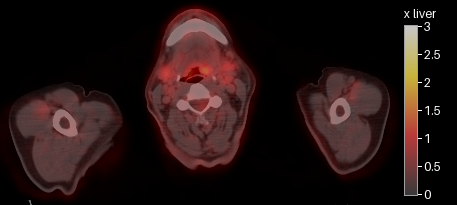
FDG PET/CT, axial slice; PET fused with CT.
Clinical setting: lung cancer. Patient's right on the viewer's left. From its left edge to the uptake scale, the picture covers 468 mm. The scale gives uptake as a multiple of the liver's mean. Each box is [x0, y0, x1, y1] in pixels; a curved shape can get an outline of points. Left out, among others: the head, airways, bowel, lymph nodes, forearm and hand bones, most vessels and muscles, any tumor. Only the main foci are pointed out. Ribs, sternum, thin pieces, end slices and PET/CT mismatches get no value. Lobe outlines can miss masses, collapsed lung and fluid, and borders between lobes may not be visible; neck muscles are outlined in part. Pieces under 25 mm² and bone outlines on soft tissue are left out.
Level of the middle cervical spine.
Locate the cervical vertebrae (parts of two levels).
At [190, 83, 204, 91] and [188, 90, 209, 99] and outline 214,96 217,96 220,102 210,105 202,113 197,113 188,107 180,109 177,106 177,103 182,100 194,110 201,112 and [201, 120, 207, 123].
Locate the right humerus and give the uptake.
At [53, 110, 76, 136]; mean uptake 0.4 times the liver's.
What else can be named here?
Left humerus: [330, 99, 349, 123]; mean uptake 0.3 times the liver's